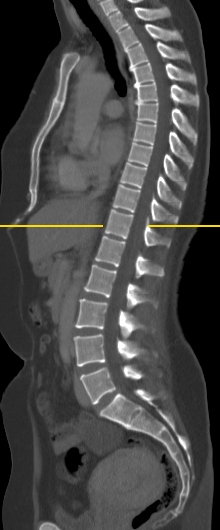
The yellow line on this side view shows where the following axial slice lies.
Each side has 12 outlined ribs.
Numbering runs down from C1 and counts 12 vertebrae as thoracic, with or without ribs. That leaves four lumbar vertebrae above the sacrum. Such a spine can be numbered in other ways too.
The slice is at T11.
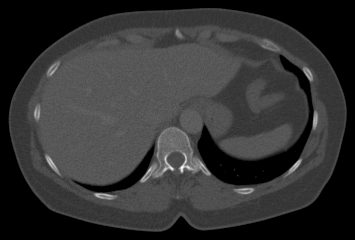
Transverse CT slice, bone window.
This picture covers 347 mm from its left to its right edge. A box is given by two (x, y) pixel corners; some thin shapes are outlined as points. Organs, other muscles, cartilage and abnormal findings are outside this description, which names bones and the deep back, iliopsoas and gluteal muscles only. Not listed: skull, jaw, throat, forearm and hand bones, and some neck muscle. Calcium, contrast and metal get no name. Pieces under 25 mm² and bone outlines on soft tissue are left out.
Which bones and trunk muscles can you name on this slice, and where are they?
T11 vertebra: (153, 127)-(198, 177). The left 6th rib is at (263, 40)-(278, 51). The left 7th rib is at (303, 67)-(312, 82). The left 8th rib is at (313, 110)-(317, 129). Left 9th rib at (284, 160)-(300, 177). The left 10th rib is at (233, 187)-(252, 194). Left 11th rib: (193, 157)-(210, 175). Right 7th rib at (47, 63)-(58, 76). The right 8th rib is at (35, 104)-(40, 120). Right 9th rib at (45, 155)-(61, 176). Right 10th rib: (95, 194)-(117, 199). The right 11th rib is at (140, 163)-(157, 182). Left deep back muscles at (184, 177)-(231, 208). The right deep back muscles are at (122, 177)-(172, 208).